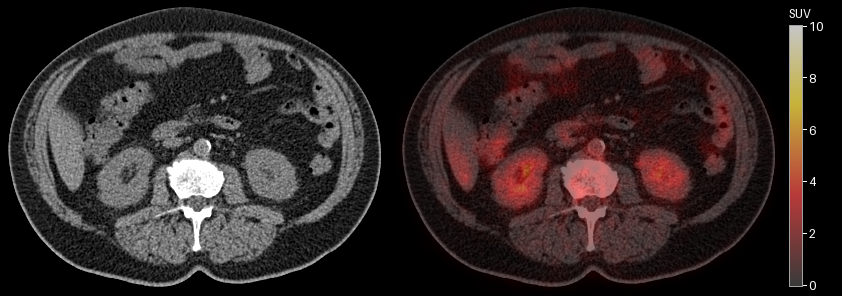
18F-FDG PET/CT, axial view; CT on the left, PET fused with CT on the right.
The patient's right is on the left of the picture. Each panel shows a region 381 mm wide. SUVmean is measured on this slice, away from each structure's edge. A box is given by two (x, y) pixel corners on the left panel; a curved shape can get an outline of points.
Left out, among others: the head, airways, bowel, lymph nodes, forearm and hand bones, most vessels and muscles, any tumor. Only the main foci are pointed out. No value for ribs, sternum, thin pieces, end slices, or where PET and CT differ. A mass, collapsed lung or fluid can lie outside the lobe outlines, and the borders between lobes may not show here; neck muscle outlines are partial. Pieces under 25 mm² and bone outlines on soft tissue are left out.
Abdomen.
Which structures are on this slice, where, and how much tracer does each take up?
Left kidney (245, 148)-(296, 200): SUVmean about 2.6. The right kidney is at (97, 147)-(153, 206), SUVmean about 2.6. The liver is at (48, 108)-(84, 189). Aorta (193, 139)-(210, 155): SUVmean about 1.9. Inferior vena cava: (164, 138)-(181, 146). The left deep back muscles are at (204, 215)-(270, 260), SUVmean about 0.7. Right deep back muscles (122, 219)-(192, 260): SUVmean about 0.7. Left psoas, (225, 167)-(244, 201), SUVmean about 0.7. Right psoas (153, 172)-(167, 204): SUVmean about 0.9. Vertebra (170, 161)-(223, 197) and outline (182, 207) (192, 208) (194, 212) (210, 208) (210, 215) (199, 222) (198, 249) (193, 248) (193, 219) (185, 215): SUVmean about 2.5.
On PET there is increased uptake at (262, 169)-(267, 176), in or next to the left kidney (peak SUV 4.3 in this picture). Increased uptake in or close to the right kidney lies at (122, 185)-(131, 191) and (129, 163)-(137, 177); highest among them: peak SUV 5.0 in this picture.